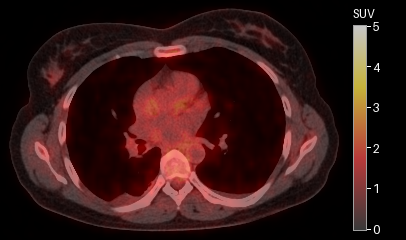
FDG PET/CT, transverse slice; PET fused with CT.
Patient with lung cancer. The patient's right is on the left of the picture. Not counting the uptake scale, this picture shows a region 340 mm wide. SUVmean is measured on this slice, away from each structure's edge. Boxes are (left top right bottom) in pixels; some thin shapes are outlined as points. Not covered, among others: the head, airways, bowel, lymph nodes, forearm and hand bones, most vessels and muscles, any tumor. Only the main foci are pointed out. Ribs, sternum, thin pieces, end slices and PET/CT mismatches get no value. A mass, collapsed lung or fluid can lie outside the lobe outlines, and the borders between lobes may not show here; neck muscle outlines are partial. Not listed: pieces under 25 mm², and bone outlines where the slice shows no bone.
Chest.
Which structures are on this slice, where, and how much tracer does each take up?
Outlined structures:
- Left lower lobe: (197 120 284 195) and (199 131 216 139); SUVmean 0.5
- Right lower lobe: (119 148 159 198); SUVmean 0.8
- Right middle lobe: (112 107 135 142)
- Left upper lobe: (168 48 284 135); SUVmean 0.4
- Right upper lobe: (66 57 164 199); SUVmean 0.3
- Left atrium: (151 116 190 142); SUVmean 1.3
- Right atrium: (132 85 148 115); SUVmean 1.4
- Aorta: (152 93 175 112) and (185 142 205 162); SUVmean 1.5
- Junction of the right ventricular outflow tract and the main pulmonary artery: (168 71 196 99); SUVmean 1.2
- Left deep back muscles: (183 194 213 213); SUVmean 0.6
- Right deep back muscles: (146 196 175 216); SUVmean 0.8
- Left scapula: (286 137 316 173)
- Right scapula: (35 143 65 182)
- Sternum: (155 45 183 56)
- Vertebrae (parts of two levels): (160 151 188 172) and (179 182 191 192) and (163 185 176 193) and (165 190 190 204)
- Right ribs: (63 87 74 109) and (59 122 65 144) and (65 159 79 187) and outline 159,177 163,181 162,186 146,205 135,209 117,209 128,207 144,197 154,187
- Left ribs: (259 62 278 82) and (282 97 290 116) and (283 133 290 159) and outline 193,173 203,186 226,199 244,199 268,186 253,203 229,206 207,199 191,182